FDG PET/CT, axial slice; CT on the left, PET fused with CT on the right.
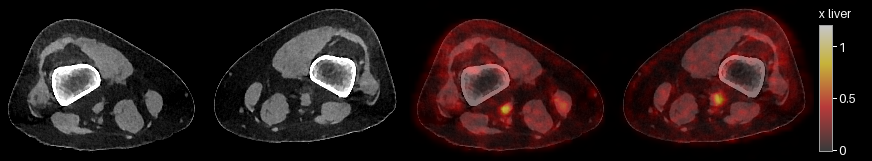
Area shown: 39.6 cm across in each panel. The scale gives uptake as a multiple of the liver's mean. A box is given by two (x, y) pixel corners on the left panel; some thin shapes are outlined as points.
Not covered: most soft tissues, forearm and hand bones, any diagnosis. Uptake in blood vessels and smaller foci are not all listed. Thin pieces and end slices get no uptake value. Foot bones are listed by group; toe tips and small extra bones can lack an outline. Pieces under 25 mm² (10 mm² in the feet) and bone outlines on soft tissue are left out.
Thigh level.
Left femur (310, 54)-(356, 97): about 0.1 x liver. Right femur (51, 63)-(101, 105): about 0.1 x liver.